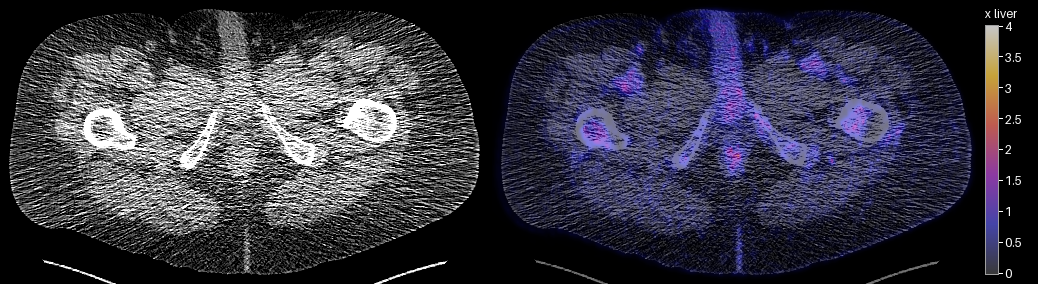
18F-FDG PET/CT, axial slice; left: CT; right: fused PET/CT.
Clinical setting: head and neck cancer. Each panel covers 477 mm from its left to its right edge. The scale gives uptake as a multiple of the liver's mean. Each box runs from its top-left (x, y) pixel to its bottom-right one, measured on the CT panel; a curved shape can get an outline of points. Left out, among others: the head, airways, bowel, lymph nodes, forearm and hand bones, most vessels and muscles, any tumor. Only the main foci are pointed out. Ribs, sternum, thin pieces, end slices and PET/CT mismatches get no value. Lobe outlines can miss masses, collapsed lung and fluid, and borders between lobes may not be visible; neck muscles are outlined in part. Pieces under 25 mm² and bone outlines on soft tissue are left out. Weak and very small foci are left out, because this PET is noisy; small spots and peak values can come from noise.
Pelvis.
| Structure | Location | Uptake |
|---|---|---|
| left gluteus maximus | (268, 154) to (399, 225) | mean uptake 0.3 times the liver's |
| right gluteus maximus | (86, 165) to (216, 230) | mean uptake 0.3 times the liver's |
| left iliopsoas | (345, 86) to (359, 100) | - |
| left inferior pubic (ischiopubic) ramus and ischium | outline (259, 102) (268, 106) (286, 132) (314, 146) (311, 165) (299, 164) (288, 154) (263, 120) | mean uptake 0.7 times the liver's |
| right inferior pubic (ischiopubic) ramus and ischium | outline (215, 109) (218, 111) (208, 144) (195, 165) (184, 168) (180, 162) (182, 153) (204, 130) | mean uptake 0.7 times the liver's |
| left femur | (342, 98) to (397, 143) | mean uptake 0.6 times the liver's |
| right femur | (83, 108) to (135, 149) | mean uptake 0.7 times the liver's |